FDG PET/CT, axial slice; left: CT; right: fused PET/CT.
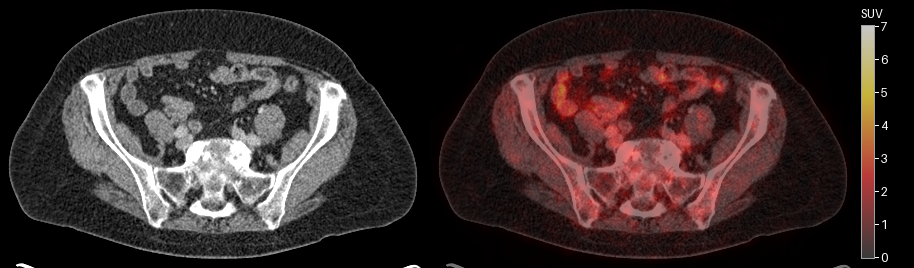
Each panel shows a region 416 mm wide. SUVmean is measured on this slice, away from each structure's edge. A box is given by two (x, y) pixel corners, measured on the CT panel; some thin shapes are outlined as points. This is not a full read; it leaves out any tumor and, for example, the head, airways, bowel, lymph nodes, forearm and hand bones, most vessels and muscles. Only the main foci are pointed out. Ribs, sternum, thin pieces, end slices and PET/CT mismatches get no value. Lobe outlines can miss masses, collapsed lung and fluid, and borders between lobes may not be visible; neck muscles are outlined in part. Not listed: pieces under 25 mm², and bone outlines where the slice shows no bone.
The slice passes through the pelvis.
The left iliac artery is at (250, 134)-(260, 146). Right iliac artery at (175, 125)-(186, 136). The left iliac vein is at (232, 127)-(254, 149). The right iliac vein is at (175, 134)-(191, 149). Left deep back muscles (221, 213)-(258, 232): SUVmean 0.8. Right deep back muscles (170, 211)-(206, 232): SUVmean 1.0. Left gluteus maximus: (292, 196)-(323, 215). Right gluteus maximus, (91, 182)-(141, 216), SUVmean 0.5. Left gluteus medius, outline (345, 113) (351, 113) (354, 119) (354, 136) (346, 161) (311, 196) (292, 206) (288, 199) (299, 173) (332, 141), SUVmean 0.8. The right gluteus medius is at outline (68, 117) (77, 117) (87, 132) (129, 171) (137, 185) (138, 198) (73, 158) (65, 138), SUVmean 0.9. The right gluteus minimus is at (81, 96)-(94, 132). Left iliacus, outline (315, 100) (320, 105) (320, 116) (314, 135) (294, 158) (282, 164) (279, 159) (282, 150) (290, 137) (309, 123), SUVmean 0.8. Left psoas (255, 107)-(283, 141): SUVmean 1.1. Right iliacus outline (108, 108) (137, 136) (151, 159) (141, 158) (125, 147) (111, 127): SUVmean 1.2. Right psoas (145, 111)-(174, 143): SUVmean 1.4. Left ilium outline (327, 80) (340, 85) (344, 93) (338, 107) (337, 127) (331, 138) (298, 168) (287, 190) (278, 226) (268, 229) (258, 205) (272, 192) (279, 171) (294, 162) (315, 135) (321, 116) (319, 88): SUVmean 1.4. The right ilium is at outline (96, 73) (103, 77) (104, 106) (110, 127) (128, 153) (151, 165) (155, 187) (169, 205) (160, 227) (148, 221) (138, 182) (130, 168) (96, 129) (90, 102) (81, 86) (84, 77), SUVmean 1.4. The sacrum is at (153, 151)-(274, 218), SUVmean 1.5. Vertebra (199, 139)-(244, 153): SUVmean 1.1.